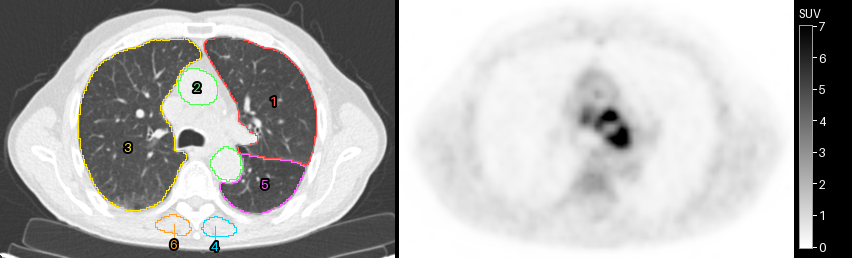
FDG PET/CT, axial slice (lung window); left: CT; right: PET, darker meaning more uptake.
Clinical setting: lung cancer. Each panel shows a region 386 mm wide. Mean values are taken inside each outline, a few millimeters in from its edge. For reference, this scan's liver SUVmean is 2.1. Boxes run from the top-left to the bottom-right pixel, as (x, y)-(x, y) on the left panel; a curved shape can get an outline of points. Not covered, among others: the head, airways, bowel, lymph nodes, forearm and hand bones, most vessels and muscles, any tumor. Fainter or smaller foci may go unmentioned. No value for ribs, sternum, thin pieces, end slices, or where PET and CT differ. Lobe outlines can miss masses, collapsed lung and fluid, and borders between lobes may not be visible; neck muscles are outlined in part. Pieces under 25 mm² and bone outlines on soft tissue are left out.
The slice passes through the chest.
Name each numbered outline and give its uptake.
1: left upper lobe, SUVmean 0.3, well below the liver
2: aorta, SUVmean 1.7, below the liver
3: right upper lobe, SUVmean 0.4, well below the liver
4: left deep back muscles, SUVmean 0.8
5: left lower lobe, SUVmean 0.4, well below the liver
6: right deep back muscles, SUVmean 0.7
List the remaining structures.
Right lower lobe: (163, 187)-(171, 199)
Left scapula: outline (351, 147) (358, 148) (359, 152) (337, 166) (328, 193) (307, 215) (303, 216) (303, 211) (327, 191) (339, 156)
Right scapula: outline (33, 146) (53, 152) (60, 179) (76, 199) (89, 207) (91, 213) (84, 211) (72, 200) (60, 183) (54, 165) (36, 155) (32, 151)
Sternum: (183, 22)-(217, 36)
Vertebrae (parts of three levels): (178, 162)-(213, 198) and (180, 203)-(188, 207) and (203, 203)-(211, 209) and outline (178, 205) (190, 213) (192, 211) (199, 213) (201, 210) (212, 207) (214, 210) (209, 215) (204, 216) (195, 227) (193, 222) (178, 212) and (194, 233)-(199, 238); SUVmean 2.3
Right ribs: (103, 34)-(131, 58) and (70, 94)-(79, 127) and (72, 148)-(83, 176) and (156, 190)-(178, 212) and (89, 193)-(112, 216)
Left ribs: (266, 35)-(300, 65) and (318, 105)-(325, 141) and (307, 154)-(319, 182) and (213, 191)-(250, 222) and (272, 196)-(303, 222)
A focus of increased uptake lies in the chest, near the midline, next to the aorta, at (180, 107)-(233, 148); peak above SUV 7, the top of the scale.